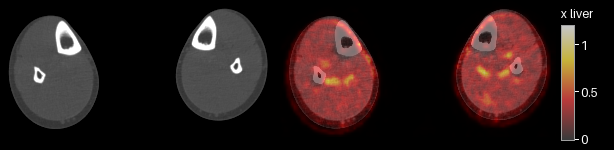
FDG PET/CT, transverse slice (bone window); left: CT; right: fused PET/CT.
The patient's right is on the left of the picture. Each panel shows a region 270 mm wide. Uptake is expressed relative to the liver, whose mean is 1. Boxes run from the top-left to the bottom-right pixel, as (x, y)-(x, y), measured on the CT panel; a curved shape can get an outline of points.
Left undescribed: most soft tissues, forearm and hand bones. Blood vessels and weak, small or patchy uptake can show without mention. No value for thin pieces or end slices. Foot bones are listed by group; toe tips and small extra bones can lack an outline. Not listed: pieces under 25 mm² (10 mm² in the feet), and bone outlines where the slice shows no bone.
Lower legs.
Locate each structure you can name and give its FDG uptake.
[{"structure": "left fibula", "location": "(230, 57)-(242, 74)"}, {"structure": "right fibula", "location": "(33, 66)-(45, 83)"}, {"structure": "left tibia", "location": "(191, 16)-(216, 52)", "uptake": "about 0.1 x liver"}, {"structure": "right tibia", "location": "(54, 20)-(81, 56)", "uptake": "about 0.1 x liver"}]